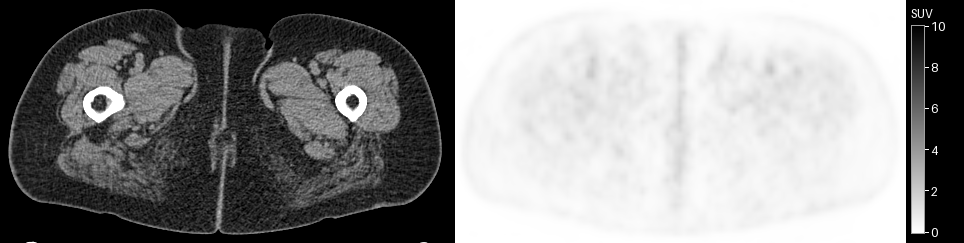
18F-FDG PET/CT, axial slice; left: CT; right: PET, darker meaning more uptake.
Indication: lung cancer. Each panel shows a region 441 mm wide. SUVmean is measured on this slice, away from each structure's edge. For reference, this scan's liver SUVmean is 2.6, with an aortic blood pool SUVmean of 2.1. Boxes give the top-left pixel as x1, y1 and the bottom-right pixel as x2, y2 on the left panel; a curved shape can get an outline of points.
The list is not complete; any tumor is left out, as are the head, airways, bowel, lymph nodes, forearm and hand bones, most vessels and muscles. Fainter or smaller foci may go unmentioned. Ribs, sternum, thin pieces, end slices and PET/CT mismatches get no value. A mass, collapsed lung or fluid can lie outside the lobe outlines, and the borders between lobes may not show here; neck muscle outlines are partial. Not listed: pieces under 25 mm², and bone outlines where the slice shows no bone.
Upper thighs.
[{"structure": "left gluteus maximus", "location": "x1=307 y1=146 x2=370 y2=194", "uptake": "mean SUV 0.5"}, {"structure": "right gluteus maximus", "location": "x1=65 y1=143 x2=160 y2=198", "uptake": "mean SUV 0.5"}, {"structure": "left femur", "location": "x1=335 y1=85 x2=366 y2=121", "uptake": "mean SUV 0.8"}, {"structure": "right femur", "location": "x1=83 y1=86 x2=124 y2=122", "uptake": "mean SUV 0.8"}]